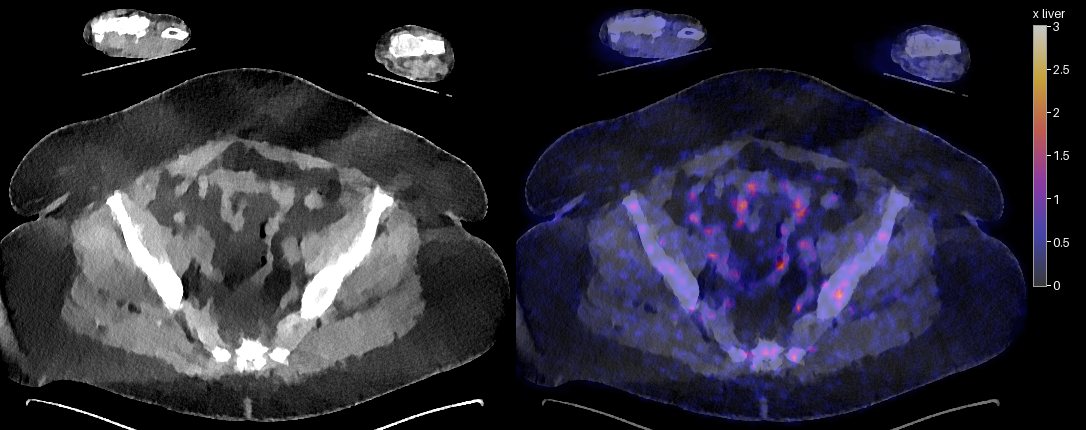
18F-FDG PET/CT, transverse slice; CT on the left, PET fused with CT on the right.
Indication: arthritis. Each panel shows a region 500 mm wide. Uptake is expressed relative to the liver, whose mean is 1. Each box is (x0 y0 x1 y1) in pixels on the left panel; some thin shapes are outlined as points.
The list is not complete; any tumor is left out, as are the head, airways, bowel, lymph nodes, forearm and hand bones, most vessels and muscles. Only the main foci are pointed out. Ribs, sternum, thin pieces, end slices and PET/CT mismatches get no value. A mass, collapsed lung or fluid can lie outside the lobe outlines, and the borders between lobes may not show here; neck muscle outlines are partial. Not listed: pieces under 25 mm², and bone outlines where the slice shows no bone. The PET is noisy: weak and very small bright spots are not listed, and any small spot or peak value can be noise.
Pelvic level.
Left iliac artery: (286 238 296 246). Right iliac artery at (188 233 197 241). Left iliac vein at (284 245 299 263). Right iliac vein: (192 242 203 260). The left gluteus maximus is at outline 409,279 416,282 419,309 413,323 404,331 314,371 297,372 291,368 292,356 309,339 349,316 370,309 393,295, mean uptake 0.2 times the liver's. Right gluteus maximus, outline 78,279 107,301 134,315 170,324 185,333 207,353 211,361 210,371 192,374 170,361 115,345 72,325 64,310 67,302 74,298, mean uptake 0.2 times the liver's. Left gluteus medius, (345 215 414 304), mean uptake 0.3 times the liver's. Right gluteus medius, outline 89,218 99,225 114,264 132,284 142,289 156,311 131,298 107,294 84,277 75,235 77,225, mean uptake 0.3 times the liver's. Left gluteus minimus, (366 212 393 260), mean uptake 0.3 times the liver's. Right gluteus minimus, outline 103,212 110,213 116,222 123,244 145,280 131,274 115,258 101,229 100,215, mean uptake 0.2 times the liver's. Left iliopsoas (300 199 371 269): mean uptake 0.3 times the liver's. Right iliopsoas (131 210 194 268): mean uptake 0.4 times the liver's. The left ilium is at outline 378,191 389,195 392,204 380,212 369,248 341,278 334,299 321,313 313,316 304,306 305,292 319,272 337,263 359,242, mean uptake 0.8 times the liver's. Right ilium outline 116,192 137,239 152,257 177,277 180,283 177,305 164,303 149,275 133,259 120,221 107,204 107,198: mean uptake 0.6 times the liver's. The sacrum is at (235 343 266 368) and (269 349 287 362) and (212 349 231 362), mean uptake 0.9 times the liver's.